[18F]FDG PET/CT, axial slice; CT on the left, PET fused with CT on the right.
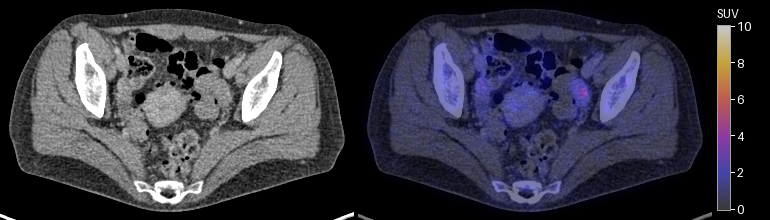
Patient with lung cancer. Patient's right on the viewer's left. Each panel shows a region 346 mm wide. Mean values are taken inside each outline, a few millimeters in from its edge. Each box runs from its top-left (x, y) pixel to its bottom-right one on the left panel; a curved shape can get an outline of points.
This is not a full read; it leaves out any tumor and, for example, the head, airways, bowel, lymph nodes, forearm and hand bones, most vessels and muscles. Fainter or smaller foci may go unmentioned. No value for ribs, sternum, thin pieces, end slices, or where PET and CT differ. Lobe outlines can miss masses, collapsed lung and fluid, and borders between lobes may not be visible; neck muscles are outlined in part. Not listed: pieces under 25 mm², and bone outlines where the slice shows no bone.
Pelvis.
Left external iliac artery at (233, 55) to (241, 63). The right external iliac artery is at (115, 47) to (120, 54). Left external iliac vein: (224, 61) to (235, 77). Right external iliac vein at (116, 55) to (126, 71). Left gluteus maximus, outline (312, 121) (315, 121) (317, 146) (308, 156) (261, 160) (221, 185) (210, 183) (219, 164) (242, 147) (255, 141) (286, 137), SUVmean about 0.5. Right gluteus maximus, outline (35, 109) (55, 126) (80, 133) (109, 150) (128, 172) (134, 189) (125, 189) (97, 166) (64, 154) (42, 151) (33, 137), SUVmean about 0.5. The left gluteus medius is at (259, 57) to (315, 134), SUVmean about 0.7. The right gluteus medius is at (33, 46) to (69, 123), SUVmean about 0.7. Left gluteus minimus outline (289, 55) (295, 58) (291, 96) (275, 114) (264, 117) (281, 88) (284, 63): SUVmean about 0.7. The right gluteus minimus is at (53, 43) to (83, 108), SUVmean about 0.7. Left iliopsoas, (236, 38) to (281, 82), SUVmean about 0.7. Right iliopsoas (78, 27) to (114, 74): SUVmean about 0.8. The left ilium is at (242, 52) to (281, 122), SUVmean about 1.6. The right ilium is at (75, 44) to (106, 117), SUVmean about 1.7. The sacrum is at (135, 181) to (201, 203), SUVmean about 1.1.